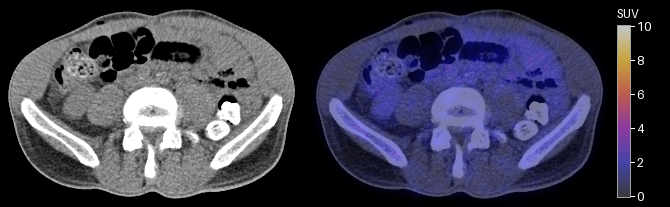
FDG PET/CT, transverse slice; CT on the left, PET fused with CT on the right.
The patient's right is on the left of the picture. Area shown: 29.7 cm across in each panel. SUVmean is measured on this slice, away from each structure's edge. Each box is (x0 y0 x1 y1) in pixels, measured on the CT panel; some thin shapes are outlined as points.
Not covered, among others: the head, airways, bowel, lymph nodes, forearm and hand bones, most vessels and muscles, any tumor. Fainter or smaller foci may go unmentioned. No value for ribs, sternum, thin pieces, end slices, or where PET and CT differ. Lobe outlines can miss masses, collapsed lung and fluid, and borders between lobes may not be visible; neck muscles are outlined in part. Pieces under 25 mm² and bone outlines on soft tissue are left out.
Level of the iliac crests.
[{"structure": "right kidney", "location": "(64 95 85 116)", "uptake": "SUVmean about 2.0"}, {"structure": "left common iliac artery", "location": "(157 72 170 83)"}, {"structure": "left deep back muscles", "location": "(160 150 207 193)", "uptake": "SUVmean about 0.9"}, {"structure": "right deep back muscles", "location": "(101 147 145 191)", "uptake": "SUVmean about 0.8"}, {"structure": "left gluteus medius", "location": "(249 140 262 151)"}, {"structure": "right gluteus medius", "location": "(44 135 71 156)"}, {"structure": "left psoas", "location": "(177 81 213 125)", "uptake": "SUVmean about 1.1"}, {"structure": "right psoas", "location": "(88 84 122 123)", "uptake": "SUVmean about 1.2"}, {"structure": "left ilium", "location": "outline 275,94 280,94 283,104 274,125 248,142 228,165 213,168 210,165 215,155 261,115", "uptake": "SUVmean about 1.8"}, {"structure": "right ilium", "location": "outline 26,97 47,119 85,142 97,157 97,165 83,164 59,139 33,127 21,111 21,100", "uptake": "SUVmean about 1.9"}, {"structure": "vertebrae (parts of two levels)", "location": "(124 89 175 118) and outline 152,117 174,119 175,127 180,129 180,147 176,147 171,138 164,136 167,130 165,125 144,125 135,122 and (123 125 141 148) and (185 132 198 142) and (129 139 140 150) and (161 139 174 147) and (144 146 154 178)", "uptake": "SUVmean about 1.5"}]